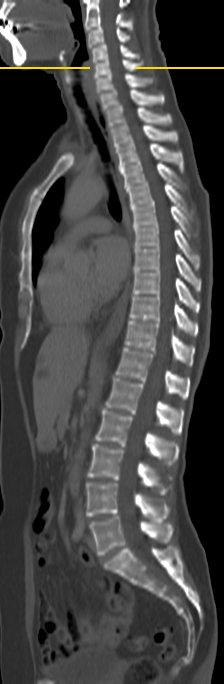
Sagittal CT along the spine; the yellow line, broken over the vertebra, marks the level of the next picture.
The slice is at C5.
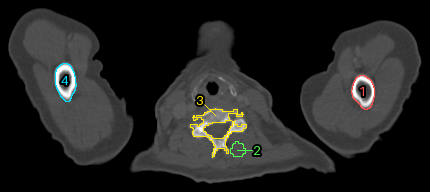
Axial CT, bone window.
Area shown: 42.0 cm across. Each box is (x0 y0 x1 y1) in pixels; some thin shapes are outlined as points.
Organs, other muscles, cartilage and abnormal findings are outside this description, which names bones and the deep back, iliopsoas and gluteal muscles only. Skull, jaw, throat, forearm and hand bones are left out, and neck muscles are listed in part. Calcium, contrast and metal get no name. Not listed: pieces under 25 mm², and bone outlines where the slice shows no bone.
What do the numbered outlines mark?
1: left humerus
2: left deep back muscles (part)
3: C5 vertebra
4: right humerus
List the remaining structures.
Part of C6: (235 118 245 125)